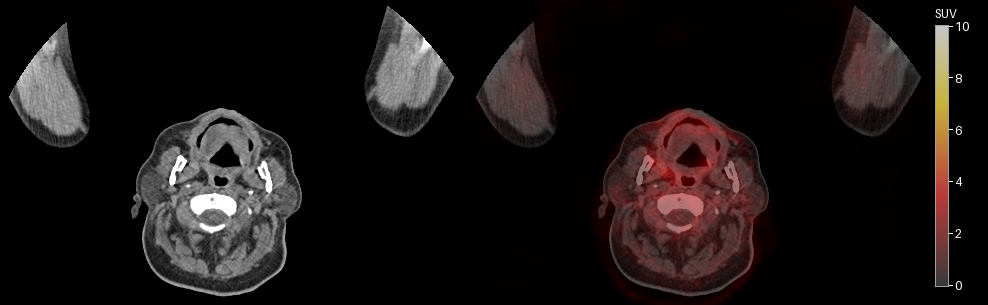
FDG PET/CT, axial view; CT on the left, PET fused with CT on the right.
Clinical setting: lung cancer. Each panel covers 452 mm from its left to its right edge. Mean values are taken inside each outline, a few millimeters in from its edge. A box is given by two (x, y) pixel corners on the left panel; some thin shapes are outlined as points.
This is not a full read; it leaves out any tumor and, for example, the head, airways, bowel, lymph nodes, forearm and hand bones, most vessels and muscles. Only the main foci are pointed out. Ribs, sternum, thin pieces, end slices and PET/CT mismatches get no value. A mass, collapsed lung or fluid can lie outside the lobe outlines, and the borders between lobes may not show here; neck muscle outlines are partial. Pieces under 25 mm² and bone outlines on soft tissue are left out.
Level of the upper cervical spine.
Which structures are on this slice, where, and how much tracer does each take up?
| Structure | Location | Uptake |
|---|---|---|
| cervical vertebrae (parts of two levels) | (194, 193)-(233, 214) and (191, 198)-(193, 209) and (200, 224)-(224, 232) | SUVmean about 2.0 |
Focal uptake at the level of the upper neck, right of the midline, in front of the spine, at (192, 167)-(210, 183): peak SUV 3.8 in this picture.